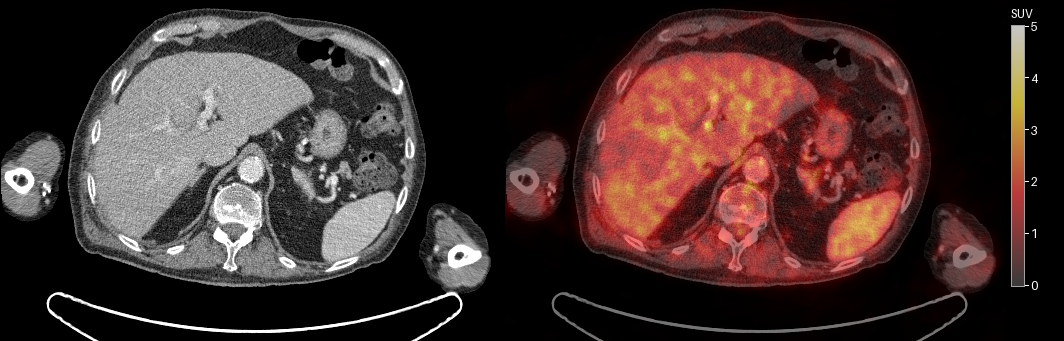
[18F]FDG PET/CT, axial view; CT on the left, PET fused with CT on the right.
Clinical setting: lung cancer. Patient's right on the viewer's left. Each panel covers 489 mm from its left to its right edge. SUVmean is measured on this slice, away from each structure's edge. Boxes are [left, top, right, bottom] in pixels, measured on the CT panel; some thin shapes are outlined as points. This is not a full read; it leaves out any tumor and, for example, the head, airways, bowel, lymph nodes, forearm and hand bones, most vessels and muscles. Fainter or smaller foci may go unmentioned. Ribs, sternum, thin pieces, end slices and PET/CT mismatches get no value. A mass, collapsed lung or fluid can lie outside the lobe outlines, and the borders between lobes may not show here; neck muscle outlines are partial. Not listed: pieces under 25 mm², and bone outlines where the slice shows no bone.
The slice passes through the abdomen.
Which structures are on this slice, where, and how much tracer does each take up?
[{"structure": "left adrenal gland", "location": "[291, 167, 311, 193]"}, {"structure": "right adrenal gland", "location": "[189, 167, 205, 186]"}, {"structure": "liver", "location": "[94, 51, 313, 236]", "uptake": "SUVmean 2.0"}, {"structure": "spleen", "location": "[321, 191, 394, 261]", "uptake": "SUVmean 2.5, above the liver"}, {"structure": "stomach", "location": "[311, 110, 347, 156]", "uptake": "SUVmean 1.4, below the liver"}, {"structure": "aorta", "location": "[238, 156, 263, 181]", "uptake": "SUVmean 1.9, similar to the liver"}, {"structure": "inferior vena cava", "location": "[204, 144, 236, 164]", "uptake": "SUVmean 1.9, similar to the liver"}, {"structure": "portal and splenic vein", "location": "[192, 88, 214, 133] and [329, 174, 337, 189] and [164, 124, 174, 130]"}, {"structure": "left deep back muscles", "location": "[238, 245, 285, 275]", "uptake": "SUVmean 1.3"}, {"structure": "right deep back muscles", "location": "[171, 237, 223, 266]", "uptake": "SUVmean 1.3"}, {"structure": "left humerus", "location": "[448, 244, 480, 268]", "uptake": "SUVmean 0.4"}, {"structure": "right humerus", "location": "[5, 168, 33, 193]", "uptake": "SUVmean 0.5"}, {"structure": "vertebrae (parts of two levels)", "location": "[214, 184, 260, 238] and [214, 228, 227, 235] and outline 214,236 225,236 232,244 240,239 251,239 234,253 233,261 236,269 228,270 224,267 224,262 228,260 228,247", "uptake": "SUVmean 1.8"}, {"structure": "right ribs", "location": "[112, 70, 125, 92] and [92, 122, 100, 142] and [87, 175, 94, 201] and [120, 235, 139, 250] and [168, 246, 182, 253]"}, {"structure": "left ribs", "location": "[394, 82, 402, 93] and [406, 138, 413, 157] and [396, 188, 407, 211] and [328, 257, 356, 269] and [280, 257, 294, 267]"}]